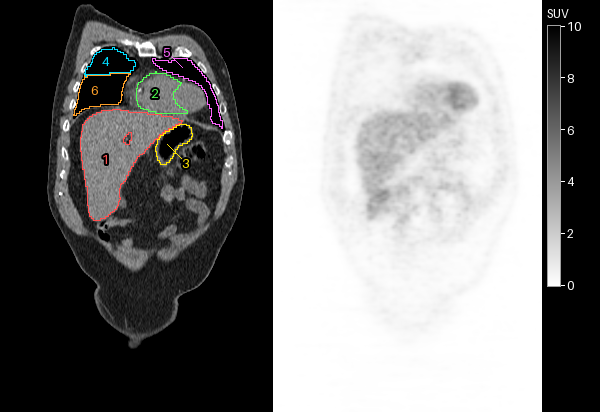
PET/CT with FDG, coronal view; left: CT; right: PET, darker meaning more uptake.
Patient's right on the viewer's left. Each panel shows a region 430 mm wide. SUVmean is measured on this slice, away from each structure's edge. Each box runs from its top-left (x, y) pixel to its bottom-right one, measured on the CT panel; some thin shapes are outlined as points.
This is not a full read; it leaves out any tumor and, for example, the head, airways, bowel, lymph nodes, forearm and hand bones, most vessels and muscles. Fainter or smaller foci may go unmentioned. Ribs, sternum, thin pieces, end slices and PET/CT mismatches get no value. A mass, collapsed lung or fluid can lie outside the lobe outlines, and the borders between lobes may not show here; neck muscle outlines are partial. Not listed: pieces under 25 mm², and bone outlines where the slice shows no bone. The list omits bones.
The plane lies in the front part of the trunk.
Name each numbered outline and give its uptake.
1: liver, mean SUV 2.6
2: right ventricle, mean SUV 2.1, below the liver
3: stomach with its contents, mean SUV 1.3, below the liver
4: upper lobe of the right lung, mean SUV 0.5, well below the liver
5: upper lobe of the left lung, mean SUV 0.4, well below the liver
6: middle lobe of the right lung, mean SUV 0.5, well below the liver
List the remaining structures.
Gallbladder: (119, 200) to (124, 205)
Heart muscle: (174, 84) to (205, 111); mean SUV 4.1, above the liver
Left ventricle: (186, 90) to (200, 106); mean SUV 3.1, above the liver